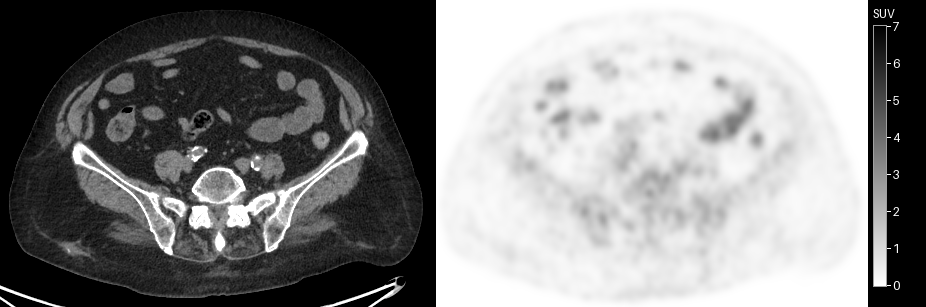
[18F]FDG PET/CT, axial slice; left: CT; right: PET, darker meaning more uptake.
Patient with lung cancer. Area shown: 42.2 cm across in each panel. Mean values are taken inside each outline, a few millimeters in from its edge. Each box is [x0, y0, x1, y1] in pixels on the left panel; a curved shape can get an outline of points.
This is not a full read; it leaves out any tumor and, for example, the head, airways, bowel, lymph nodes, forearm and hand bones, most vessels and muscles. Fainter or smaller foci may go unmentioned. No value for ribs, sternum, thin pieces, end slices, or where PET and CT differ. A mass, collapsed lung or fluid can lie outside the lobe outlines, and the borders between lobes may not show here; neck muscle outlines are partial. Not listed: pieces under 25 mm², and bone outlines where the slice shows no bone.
The slice passes through the pelvis.
| Structure | Location | Uptake |
|---|---|---|
| left iliac artery | [250, 156, 262, 170] | - |
| right iliac artery | [188, 147, 206, 160] | - |
| left iliac vein | [235, 158, 249, 172] | - |
| right iliac vein | [184, 158, 193, 171] | - |
| left deep back muscles | [228, 230, 259, 258] | SUVmean 0.6 |
| right deep back muscles | [176, 227, 213, 261] | SUVmean 0.8 |
| left gluteus maximus | [292, 215, 333, 240] | SUVmean 0.6 |
| right gluteus maximus | [111, 222, 148, 245] | SUVmean 0.6 |
| left gluteus medius | [295, 158, 361, 219] | SUVmean 0.8 |
| right gluteus medius | outline 76,167 99,176 127,195 142,212 145,224 141,225 91,199 75,177 | SUVmean 0.9 |
| left psoas | [260, 154, 282, 177] | SUVmean 1.1 |
| left iliacus | [285, 178, 300, 186] | - |
| right psoas | [156, 152, 183, 179] | SUVmean 1.0 |
| right iliacus | [135, 181, 152, 189] | - |
| left ilium | outline 356,131 363,133 366,139 363,153 333,168 302,194 282,238 273,250 267,251 263,227 280,203 280,192 316,174 340,152 | SUVmean 1.3 |
| right ilium | outline 78,142 126,182 156,195 159,210 174,227 170,254 159,246 143,210 128,192 100,173 75,162 73,150 | SUVmean 1.5 |
| sacrum | [239, 193, 274, 215] and [162, 198, 187, 216] and [192, 207, 201, 213] | SUVmean 1.6 |
| vertebra | [192, 168, 245, 203] and [227, 213, 243, 226] and [195, 214, 210, 227] | SUVmean 2.0 |